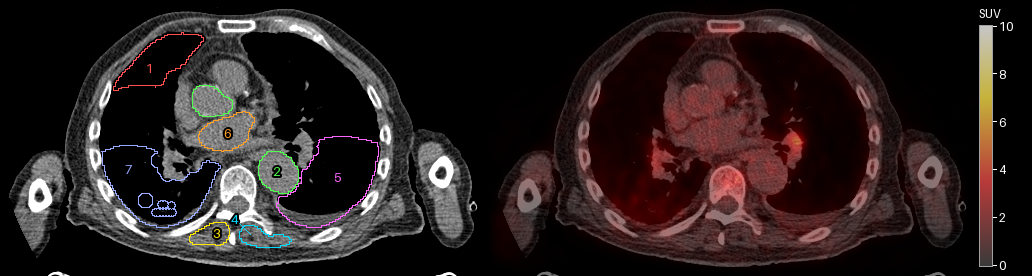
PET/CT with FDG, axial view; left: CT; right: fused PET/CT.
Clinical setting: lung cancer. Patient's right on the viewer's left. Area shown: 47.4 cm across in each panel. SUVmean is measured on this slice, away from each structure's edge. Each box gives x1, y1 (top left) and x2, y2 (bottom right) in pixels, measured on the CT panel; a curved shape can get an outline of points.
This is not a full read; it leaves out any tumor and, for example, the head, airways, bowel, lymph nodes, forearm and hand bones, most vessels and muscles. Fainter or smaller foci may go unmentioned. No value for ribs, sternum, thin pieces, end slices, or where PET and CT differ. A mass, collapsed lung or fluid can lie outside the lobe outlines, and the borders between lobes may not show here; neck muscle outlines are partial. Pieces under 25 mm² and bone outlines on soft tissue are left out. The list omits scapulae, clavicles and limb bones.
The slice passes through the chest.
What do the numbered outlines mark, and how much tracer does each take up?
1: right upper lobe, SUVmean about 0.5
2: aorta, SUVmean about 1.7
3: right deep back muscles, SUVmean about 0.8
4: left deep back muscles, SUVmean about 0.8
5: left lower lobe, SUVmean about 0.6
6: left atrium, SUVmean about 1.6
7: right lower lobe, SUVmean about 1.1
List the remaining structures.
Right middle lobe: x1=99 y1=69 x2=180 y2=151; SUVmean about 0.5
Left upper lobe: x1=242 y1=34 x2=377 y2=141; SUVmean about 0.5
Right atrium: x1=170 y1=79 x2=192 y2=124; SUVmean about 1.4
Junction of the right ventricular outflow tract and the main pulmonary artery: x1=210 y1=59 x2=246 y2=88; SUVmean about 1.4
Pulmonary artery: x1=304 y1=139 x2=311 y2=156; no mean, as the focus overlaps it
Sternum: x1=218 y1=20 x2=255 y2=32
Vertebrae (parts of two levels): x1=216 y1=166 x2=272 y2=233 and x1=230 y1=233 x2=234 y2=244; SUVmean about 2.8
Right ribs: x1=99 y1=83 x2=111 y2=108 and x1=90 y1=123 x2=100 y2=139 and x1=90 y1=149 x2=100 y2=170 and x1=99 y1=180 x2=112 y2=202 and x1=172 y1=203 x2=217 y2=235 and x1=116 y1=209 x2=148 y2=236
Left ribs: x1=308 y1=26 x2=329 y2=47 and x1=369 y1=86 x2=380 y2=108 and x1=381 y1=128 x2=389 y2=144 and x1=378 y1=160 x2=388 y2=179 and x1=361 y1=192 x2=377 y2=215 and x1=310 y1=228 x2=340 y2=241
Focal uptake at the edge of the pulmonary artery, at x1=303 y1=136 x2=311 y2=145: peak SUV 4.8 in this picture.